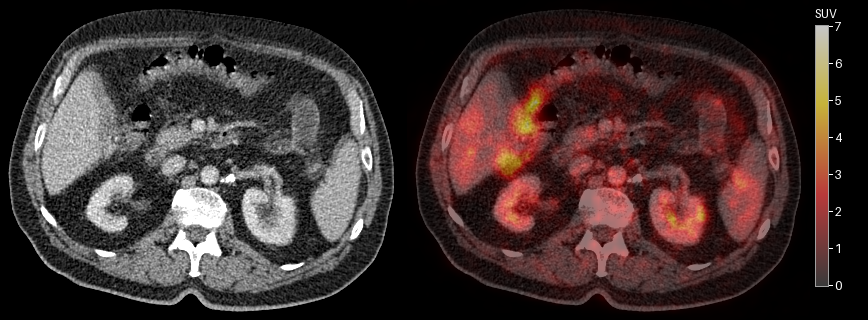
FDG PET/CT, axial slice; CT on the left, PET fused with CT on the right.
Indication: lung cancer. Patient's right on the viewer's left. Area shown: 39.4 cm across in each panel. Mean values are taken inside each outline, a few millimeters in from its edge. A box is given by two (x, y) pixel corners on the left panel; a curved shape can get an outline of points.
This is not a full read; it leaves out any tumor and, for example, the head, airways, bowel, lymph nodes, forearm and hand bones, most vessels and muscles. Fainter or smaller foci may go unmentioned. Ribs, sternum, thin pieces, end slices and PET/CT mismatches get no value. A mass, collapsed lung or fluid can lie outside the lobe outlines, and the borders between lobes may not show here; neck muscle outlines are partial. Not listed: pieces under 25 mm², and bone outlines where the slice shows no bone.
The slice passes through the abdomen.
Left kidney, (242, 188)-(295, 244), SUVmean 2.4. Right kidney, (87, 174)-(132, 232), SUVmean 2.4. Liver (42, 71)-(112, 193): SUVmean 1.6. The pancreas is at (157, 123)-(196, 149), SUVmean 1.4. Spleen, (311, 140)-(360, 239), SUVmean 1.6. The aorta is at (201, 165)-(218, 184), SUVmean 2.0. Inferior vena cava, (162, 156)-(184, 175), SUVmean 1.5. The left deep back muscles are at (202, 248)-(270, 289), SUVmean 0.7. Right deep back muscles, (114, 247)-(186, 282), SUVmean 0.8. Left psoas: (225, 214)-(232, 230). Right psoas: (164, 214)-(170, 225). Vertebrae (parts of two levels) (175, 188)-(226, 227) and (168, 230)-(184, 250) and (207, 230)-(221, 255) and (179, 240)-(212, 275): SUVmean 1.4. Right ribs at (36, 123)-(46, 149) and (40, 206)-(55, 224) and (94, 250)-(113, 255). Left ribs: (362, 146)-(370, 169) and (351, 219)-(361, 238) and (282, 262)-(303, 269).
On PET there is increased uptake at (262, 216)-(267, 223) and (292, 213)-(296, 219), in or next to the left kidney (brightest of these: peak SUV 4.6 in this picture).
There is also increased uptake at (111, 95)-(132, 132) and (93, 154)-(112, 169) (highest among them: peak SUV 6.4 in this picture).